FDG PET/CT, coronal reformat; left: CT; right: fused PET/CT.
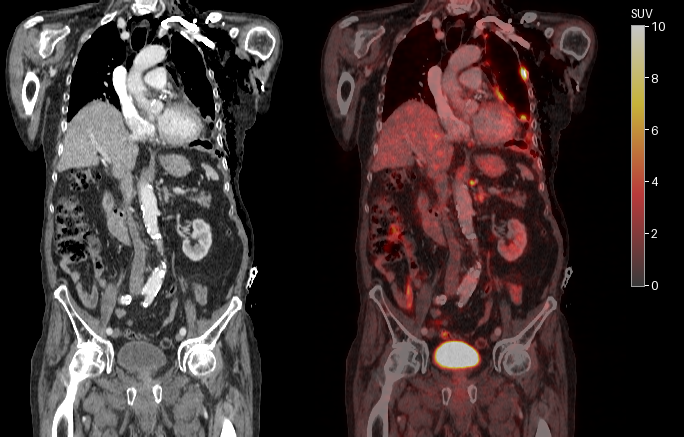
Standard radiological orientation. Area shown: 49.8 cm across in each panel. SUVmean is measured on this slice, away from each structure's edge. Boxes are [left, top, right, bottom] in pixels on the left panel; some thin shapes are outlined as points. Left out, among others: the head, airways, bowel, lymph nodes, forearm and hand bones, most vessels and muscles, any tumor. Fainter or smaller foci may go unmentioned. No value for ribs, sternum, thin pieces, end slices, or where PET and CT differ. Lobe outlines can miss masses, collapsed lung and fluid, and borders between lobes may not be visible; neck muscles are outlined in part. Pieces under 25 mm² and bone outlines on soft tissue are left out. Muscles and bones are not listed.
The plane lies in the middle of the trunk.
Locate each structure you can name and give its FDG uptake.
Left adrenal gland at [163, 188, 172, 203]. Left kidney [182, 219, 210, 260]: SUVmean about 2.5. Liver, [57, 103, 137, 177], SUVmean about 2.2. Left lower lobe at [191, 141, 210, 147]. Right middle lobe, [68, 86, 118, 119], SUVmean about 0.7. The left upper lobe is at [167, 34, 213, 115] and [163, 38, 168, 46], SUVmean about 0.7. Right upper lobe [70, 23, 124, 89]: SUVmean about 0.6. Pancreas, [186, 193, 210, 207], SUVmean about 1.5. Spleen, [201, 163, 217, 179], SUVmean about 1.7. The stomach is at [159, 154, 190, 177], SUVmean about 2.6. Myocardium outline 176,101 186,101 193,105 202,120 200,134 193,142 185,145 169,145 161,142 158,138 158,129 166,139 173,139 174,141 185,139 194,132 196,124 192,114 184,108 170,108: SUVmean about 2.3. The left atrium is at [158, 109, 167, 125]. The right atrium is at [121, 105, 152, 136], SUVmean about 1.8. The left ventricle is at [159, 109, 195, 140], SUVmean about 2.0. The aorta is at [128, 45, 165, 112] and [139, 184, 162, 248] and [147, 264, 163, 288], SUVmean about 1.6. Left iliac or femoral artery [145, 287, 157, 305] and [180, 328, 185, 335]: SUVmean about 1.2. Right iliac or femoral artery [120, 294, 130, 303] and [141, 287, 149, 293] and [106, 328, 111, 333]: SUVmean about 1.1. Left iliac or femoral vein at [175, 334, 182, 340]. The right iliac or femoral vein is at [130, 283, 137, 292] and [112, 328, 118, 338]. The inferior vena cava is at outline 129,173 132,187 130,188 129,203 126,207 130,212 130,217 140,234 146,251 144,253 143,282 140,286 130,282 134,246 127,222 125,199 121,190 121,176 and [130, 131, 143, 142], SUVmean about 1.3. Portal and splenic vein: [96, 146, 110, 164] and [173, 188, 183, 194]. Pulmonary artery, [144, 68, 165, 89], SUVmean about 1.4.
There is a focus of increased uptake in the left lung field, in or next to the left upper lobe (peak over SUV 10, where the scale ends), at [203, 66, 212, 82]. A focus of increased uptake lies in the chest, left of the midline, next to the left upper lobe and a left rib, at [207, 113, 215, 123]; peak SUV 6.5 in this picture. Focal uptake in the chest, left of the midline, next to the left upper lobe, at [177, 84, 189, 97]: peak SUV 6.2 in this picture. A focus of increased uptake lies in the chest, left of the midline, next to the left lower lobe, at [196, 133, 213, 151]; peak SUV 4.0 in this picture. There is a focus of increased uptake in the left lung field, in or next to the left upper lobe (peak SUV 3.6 in this picture), at [170, 60, 174, 65].
There is increased uptake outside the named organs at [76, 227, 82, 232] (peak SUV 4.9 in this picture). Uptake is also increased at [119, 339, 164, 368], [154, 180, 159, 185] and [127, 332, 132, 337] (brightest of these: peak over SUV 10, where the scale ends).